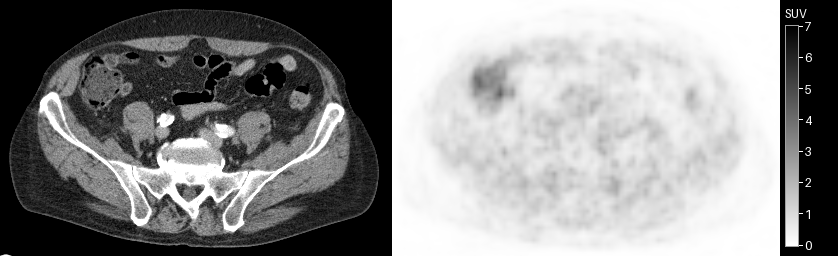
FDG PET/CT, axial slice; left: CT; right: PET, darker meaning more uptake.
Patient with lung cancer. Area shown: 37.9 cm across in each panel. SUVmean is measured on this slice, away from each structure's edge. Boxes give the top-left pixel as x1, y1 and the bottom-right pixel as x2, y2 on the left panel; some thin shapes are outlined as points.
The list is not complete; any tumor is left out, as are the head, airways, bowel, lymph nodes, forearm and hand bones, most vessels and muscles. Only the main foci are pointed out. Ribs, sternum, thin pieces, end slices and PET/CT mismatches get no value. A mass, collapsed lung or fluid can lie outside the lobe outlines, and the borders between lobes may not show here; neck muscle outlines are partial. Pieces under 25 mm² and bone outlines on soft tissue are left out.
Pelvis.
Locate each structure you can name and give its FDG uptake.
[{"structure": "left iliac artery", "location": "x1=216 y1=125 x2=235 y2=136"}, {"structure": "right iliac artery", "location": "x1=157 y1=114 x2=173 y2=125"}, {"structure": "left iliac vein", "location": "x1=200 y1=129 x2=224 y2=147"}, {"structure": "right iliac vein", "location": "x1=154 y1=126 x2=168 y2=139"}, {"structure": "left paraspinal muscles", "location": "x1=196 y1=205 x2=218 y2=233", "uptake": "mean SUV 0.9"}, {"structure": "right paraspinal muscles", "location": "x1=152 y1=203 x2=185 y2=230", "uptake": "mean SUV 1.0"}, {"structure": "left gluteus maximus", "location": "x1=246 y1=205 x2=299 y2=230", "uptake": "mean SUV 0.9"}, {"structure": "right gluteus maximus", "location": "x1=85 y1=202 x2=122 y2=219"}, {"structure": "left gluteus medius", "location": "outline 340,129 344,129 347,136 347,158 338,178 324,187 294,193 270,207 252,208 254,200 277,177 322,156", "uptake": "mean SUV 1.0"}, {"structure": "right gluteus medius", "location": "outline 40,125 47,125 69,148 81,152 104,169 121,186 127,204 122,207 109,204 92,195 73,178 60,173 43,153", "uptake": "mean SUV 1.1"}, {"structure": "left iliacus muscle", "location": "outline 319,109 321,119 312,144 290,158 265,167 252,164 252,160 269,146 298,134", "uptake": "mean SUV 0.8"}, {"structure": "left psoas muscle", "location": "x1=237 y1=112 x2=268 y2=147", "uptake": "mean SUV 1.2"}, {"structure": "right psoas muscle", "location": "x1=125 y1=103 x2=153 y2=141", "uptake": "mean SUV 1.1"}, {"structure": "right iliacus muscle", "location": "outline 68,112 92,136 118,143 128,152 130,159 106,155 83,141 72,130", "uptake": "mean SUV 1.1"}, {"structure": "left iliac bone", "location": "outline 329,102 338,103 344,113 324,145 312,156 288,165 266,181 245,206 242,224 233,232 226,230 223,213 246,181 249,171 279,168 312,145", "uptake": "mean SUV 1.1"}, {"structure": "right iliac bone", "location": "outline 51,91 58,94 65,121 75,136 106,159 131,166 131,176 151,209 145,224 137,225 131,218 131,200 114,172 96,156 66,139 51,124 45,111 40,111 40,102", "uptake": "mean SUV 1.1"}, {"structure": "sacrum", "location": "x1=132 y1=159 x2=247 y2=218", "uptake": "mean SUV 1.4"}, {"structure": "vertebra", "location": "x1=174 y1=139 x2=202 y2=145"}]